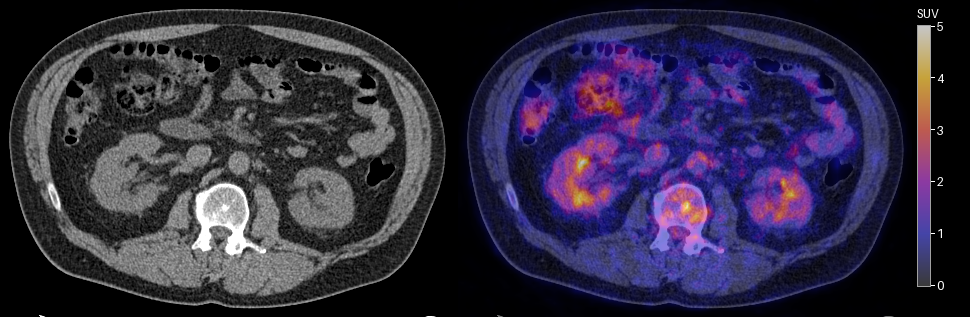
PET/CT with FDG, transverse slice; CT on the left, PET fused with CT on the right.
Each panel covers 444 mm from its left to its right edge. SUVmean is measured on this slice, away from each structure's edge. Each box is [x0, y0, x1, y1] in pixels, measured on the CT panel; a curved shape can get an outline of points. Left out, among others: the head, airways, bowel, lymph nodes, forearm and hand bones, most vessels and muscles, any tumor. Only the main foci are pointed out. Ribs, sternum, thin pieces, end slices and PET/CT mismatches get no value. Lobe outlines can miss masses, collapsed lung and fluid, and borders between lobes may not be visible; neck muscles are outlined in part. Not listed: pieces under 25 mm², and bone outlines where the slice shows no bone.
Abdomen.
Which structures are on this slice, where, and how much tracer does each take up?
Anatomy and uptake:
- Left kidney: [288, 167, 353, 227]; SUVmean 2.2
- Right kidney: [91, 133, 161, 212]; SUVmean 2.4
- Pancreas: [214, 120, 230, 129]
- Aorta: [228, 151, 249, 173]; SUVmean 1.8
- Inferior vena cava: [186, 145, 210, 166]; SUVmean 1.7
- Left deep back muscles: [223, 248, 310, 290]; SUVmean 0.8
- Right deep back muscles: [119, 244, 210, 284]; SUVmean 0.7
- Left psoas: [253, 187, 276, 236]; SUVmean 0.9
- Right psoas: [170, 194, 189, 229]; SUVmean 0.7
- Vertebrae (parts of two levels): [193, 183, 264, 255] and [203, 242, 210, 249] and [226, 245, 230, 252]; SUVmean 2.3
- Right rib: [48, 183, 59, 209]
On PET there is increased uptake at [118, 194, 123, 203] and [120, 159, 129, 169], in or next to the right kidney (brightest of these: peak above SUV 5, the top of the scale).